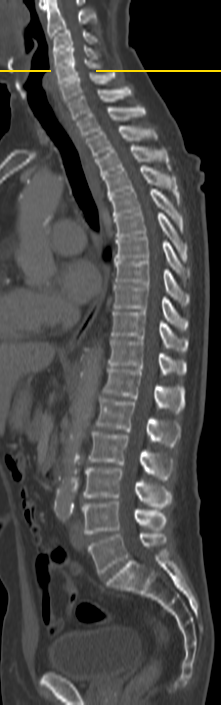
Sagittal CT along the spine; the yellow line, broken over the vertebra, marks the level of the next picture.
The line crosses the C5 vertebral body.
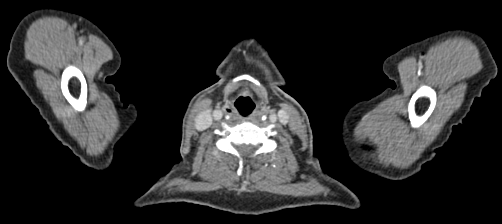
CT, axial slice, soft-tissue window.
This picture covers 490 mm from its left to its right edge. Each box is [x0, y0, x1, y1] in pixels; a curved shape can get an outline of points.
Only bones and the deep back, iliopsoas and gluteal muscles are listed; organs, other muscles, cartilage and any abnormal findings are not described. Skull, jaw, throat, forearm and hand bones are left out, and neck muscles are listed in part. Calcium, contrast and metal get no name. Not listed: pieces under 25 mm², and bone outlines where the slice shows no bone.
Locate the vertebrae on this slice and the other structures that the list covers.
Labeled structures:
C5 vertebra: [214, 123, 275, 154] and [238, 161, 241, 174]
Left humerus: [408, 86, 435, 127]
Right humerus: [61, 65, 86, 111]
Left deep back muscles (part): [254, 168, 267, 180]
Right deep back muscles (part): [219, 169, 229, 177]